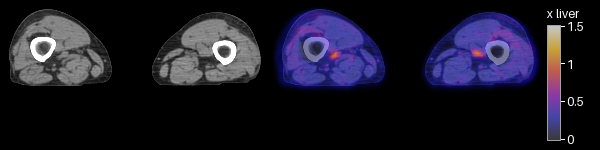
[18F]FDG PET/CT, axial view; left: CT; right: fused PET/CT.
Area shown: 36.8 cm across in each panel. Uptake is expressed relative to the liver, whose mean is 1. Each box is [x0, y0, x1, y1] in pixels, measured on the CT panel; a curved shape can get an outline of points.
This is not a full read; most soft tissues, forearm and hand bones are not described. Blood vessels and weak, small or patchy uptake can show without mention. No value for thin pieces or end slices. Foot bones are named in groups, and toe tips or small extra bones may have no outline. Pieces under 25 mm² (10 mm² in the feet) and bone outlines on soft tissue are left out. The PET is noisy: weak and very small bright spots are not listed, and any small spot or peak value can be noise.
Thigh level.
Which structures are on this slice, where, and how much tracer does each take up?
Left femur [213, 40, 235, 64]: about 0.1 x liver. Right femur, [31, 37, 55, 61], about 0.2 x liver.